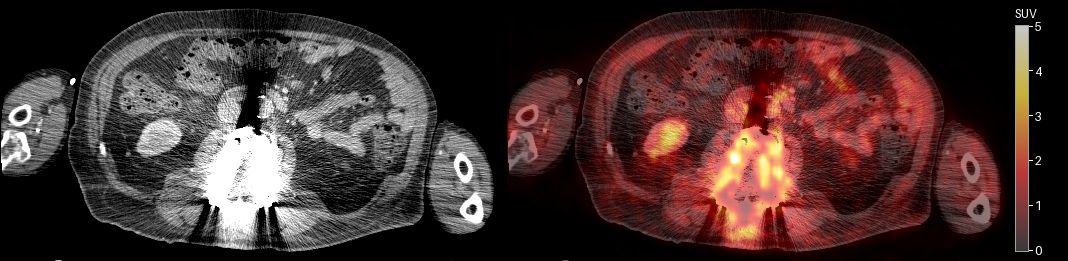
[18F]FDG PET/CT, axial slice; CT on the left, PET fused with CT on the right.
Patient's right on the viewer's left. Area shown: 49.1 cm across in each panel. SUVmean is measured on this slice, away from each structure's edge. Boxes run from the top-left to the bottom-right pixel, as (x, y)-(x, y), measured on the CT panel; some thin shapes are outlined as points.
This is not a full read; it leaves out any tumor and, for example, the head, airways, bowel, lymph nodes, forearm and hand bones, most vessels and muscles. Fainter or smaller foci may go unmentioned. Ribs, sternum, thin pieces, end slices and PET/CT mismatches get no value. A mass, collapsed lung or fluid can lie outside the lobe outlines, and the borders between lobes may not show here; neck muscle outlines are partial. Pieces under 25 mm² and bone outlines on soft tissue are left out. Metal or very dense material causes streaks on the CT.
Abdominal level.
Right kidney, (135, 119)-(182, 156), SUVmean about 2.7. Aorta, (255, 97)-(273, 118), SUVmean about 2.3. Inferior vena cava, (218, 102)-(240, 119), SUVmean about 2.0. The left deep back muscles are at (254, 199)-(311, 235), SUVmean about 1.3. Right deep back muscles (163, 183)-(227, 230): SUVmean about 1.4. The left psoas is at (280, 137)-(294, 175), SUVmean about 1.4. Right psoas, (195, 133)-(217, 164), SUVmean about 1.2. The vertebrae (parts of two levels) are at outline (245, 126) (254, 128) (258, 136) (260, 129) (274, 136) (274, 172) (293, 191) (293, 196) (274, 189) (271, 184) (266, 165) (271, 144) (268, 138) (255, 139) (262, 145) (261, 150) (255, 149) (253, 153) (255, 185) (249, 180) (249, 168) (235, 166) (240, 144) (238, 137) (230, 144) (217, 170) (191, 171) (216, 162) (223, 138) and (233, 209)-(238, 218), SUVmean about 2.3. Right rib at (100, 145)-(104, 153).